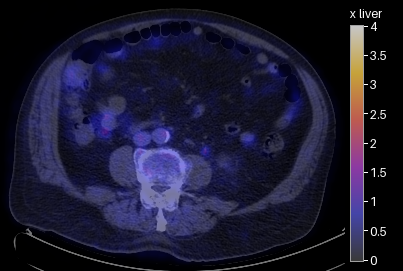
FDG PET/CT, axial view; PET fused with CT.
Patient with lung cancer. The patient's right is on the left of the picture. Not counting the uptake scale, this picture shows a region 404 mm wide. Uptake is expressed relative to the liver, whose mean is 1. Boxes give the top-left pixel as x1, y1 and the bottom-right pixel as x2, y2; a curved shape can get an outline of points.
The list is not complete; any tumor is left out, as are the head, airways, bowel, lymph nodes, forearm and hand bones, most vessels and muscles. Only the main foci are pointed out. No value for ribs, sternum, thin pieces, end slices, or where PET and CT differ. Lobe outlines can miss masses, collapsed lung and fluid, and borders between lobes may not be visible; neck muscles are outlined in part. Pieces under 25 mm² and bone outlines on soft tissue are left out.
Abdominal level.
Outlined structures:
Left kidney: x1=218 y1=154 x2=229 y2=167
Aorta: x1=152 y1=127 x2=169 y2=143; mean uptake 0.9 times the liver's
Inferior vena cava: x1=132 y1=131 x2=151 y2=145
Left deep back muscles: x1=168 y1=202 x2=211 y2=235; mean uptake 0.4 times the liver's
Right deep back muscles: x1=104 y1=201 x2=154 y2=231; mean uptake 0.5 times the liver's
Left psoas: x1=189 y1=156 x2=209 y2=188; mean uptake 0.3 times the liver's
Right psoas: x1=111 y1=147 x2=134 y2=184; mean uptake 0.4 times the liver's
Vertebrae (parts of two levels): x1=137 y1=150 x2=193 y2=209 and x1=148 y1=196 x2=170 y2=209 and x1=157 y1=212 x2=165 y2=230